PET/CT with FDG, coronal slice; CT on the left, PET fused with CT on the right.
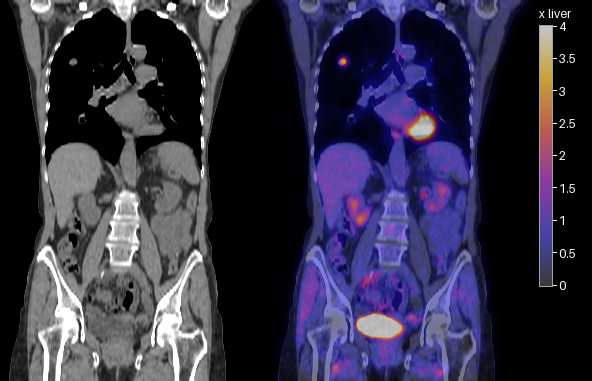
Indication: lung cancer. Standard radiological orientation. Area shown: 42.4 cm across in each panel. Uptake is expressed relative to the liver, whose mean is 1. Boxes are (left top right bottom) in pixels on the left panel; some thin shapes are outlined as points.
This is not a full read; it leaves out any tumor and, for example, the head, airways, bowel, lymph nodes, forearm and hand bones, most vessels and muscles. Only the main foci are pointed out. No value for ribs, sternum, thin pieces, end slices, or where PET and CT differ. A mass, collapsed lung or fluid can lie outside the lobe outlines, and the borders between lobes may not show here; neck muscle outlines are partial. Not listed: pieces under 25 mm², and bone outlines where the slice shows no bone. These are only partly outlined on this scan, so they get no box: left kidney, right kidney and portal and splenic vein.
The plane lies in the middle of the trunk.
Anatomy and uptake:
- Right adrenal gland: (99 169 104 177)
- Urinary bladder: (89 312 129 336); peak over 4 x liver, where the scale ends
- Liver: (48 144 101 227) and (62 194 63 199); mean uptake on this slice 1.0 times the whole liver's mean
- Left lower lobe: (141 84 200 165) and (136 141 153 155); mean uptake 0.3 times the liver's
- Right lower lobe: (45 91 123 161) and (107 100 110 102); mean uptake 0.3 times the liver's
- Right middle lobe: (72 91 88 96)
- Left upper lobe: (131 12 200 99); mean uptake 0.2 times the liver's
- Right upper lobe: (49 9 125 96); mean uptake 0.2 times the liver's
- Spleen: (158 141 198 183); mean uptake 0.9 times the liver's
- Stomach: (154 153 161 161)
- Myocardium: (142 119 162 136); peak over 4 x liver, where the scale ends
- Left atrium: (108 97 145 127); mean uptake 1.0 times the liver's
- Aorta: (119 141 135 183) and (132 47 146 58); mean uptake 0.8 times the liver's
- Left iliac vein: (129 262 150 299); mean uptake 0.8 times the liver's
- Right iliac vein: (96 259 105 277)
- Pulmonary artery: (137 69 154 80) and (99 87 122 96); mean uptake 0.7 times the liver's
- Left gluteus medius: (189 262 208 327); mean uptake 0.9 times the liver's
- Right gluteus medius: (28 262 47 330); mean uptake 1.3 times the liver's
- Left gluteus minimus: (180 284 193 327); mean uptake 0.7 times the liver's
- Right gluteus minimus: (41 275 57 324); mean uptake 0.8 times the liver's
- Left iliopsoas: outline 144,222 150,231 159,259 159,283 164,284 169,278 173,278 179,269 183,269 181,277 178,278 172,289 169,289 162,299 157,299 154,284 146,274 141,261 141,225; mean uptake 0.5 times the liver's
- Right iliopsoas: outline 103,215 106,215 107,224 98,271 93,280 86,284 82,290 82,296 78,299 72,293 70,287 67,286 62,277 61,269 67,275 71,275 75,281 82,280 86,250; mean uptake 0.7 times the liver's
- Left ilium and acetabulum: outline 194,250 200,253 202,258 201,261 196,261 193,265 192,271 189,272 181,290 179,306 181,324 165,324 164,327 161,327 159,336 163,340 162,346 159,343 154,343 152,346 151,337 157,306 182,277 185,265; mean uptake 0.5 times the liver's
- Left inferior pubic (ischiopubic) ramus: (135 353 141 368)
- Right ilium and acetabulum: outline 43,247 50,247 52,250 64,283 80,303 83,339 80,336 81,331 75,327 69,318 56,318 55,312 58,305 57,284 49,265 45,261 38,261 37,258; mean uptake 0.6 times the liver's
- Right inferior pubic (ischiopubic) ramus: (93 353 98 364)
- Left clavicle: (168 3 175 8)
- Right clavicle: (80 3 86 11)
- Left femur: (157 319 206 380); mean uptake 0.3 times the liver's
- Right femur: (39 315 77 380); mean uptake 0.5 times the liver's
- Left humerus: (206 0 227 18); mean uptake 0.2 times the liver's
- Right humerus: (31 0 50 11); mean uptake 0.2 times the liver's
- Vertebrae (parts of six levels): (108 0 139 8) and (117 9 130 18) and (122 190 134 199) and (113 203 138 221) and (109 222 137 239) and (107 244 136 264); mean uptake 0.9 times the liver's
- Right ribs: (83 12 91 18) and (64 28 73 33) and (55 44 59 49) and (49 56 52 61) and (46 69 50 74) and (45 84 48 93) and (46 103 49 111) and (45 122 47 130) and (42 147 44 155) and (45 172 47 180)
- Left ribs: (157 12 167 18) and (178 28 186 33) and (192 44 195 49) and (196 53 200 58) and (200 66 203 71) and (201 78 204 86) and (200 97 203 105) and (200 116 203 124) and (201 137 203 149) and (201 166 203 177)
Increased uptake in or close to the left kidney lies at (152 194 155 196); peak uptake 2.1 times the liver's mean. Increased uptake in or close to the right kidney lies at (82 200 88 211); peak uptake 2.5 times the liver's mean.
There is a focus of increased uptake in the right lung field, in or next to the right upper lobe (peak uptake 3.4 times the liver's mean), at (70 56 79 65). Focal uptake in the chest, near the midline, next to the right lower lobe, at (124 131 129 136): peak uptake 1.8 times the liver's mean.
There is increased uptake at (88 212 96 224), (64 365 68 371) and (97 278 100 280) (highest among them: peak uptake 2.8 times the liver's mean).